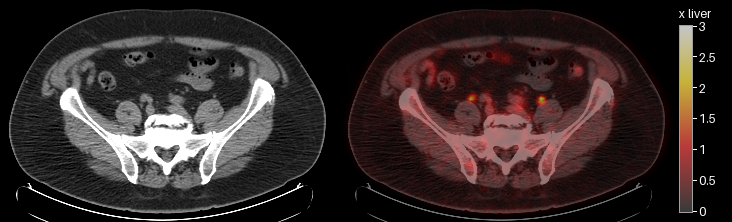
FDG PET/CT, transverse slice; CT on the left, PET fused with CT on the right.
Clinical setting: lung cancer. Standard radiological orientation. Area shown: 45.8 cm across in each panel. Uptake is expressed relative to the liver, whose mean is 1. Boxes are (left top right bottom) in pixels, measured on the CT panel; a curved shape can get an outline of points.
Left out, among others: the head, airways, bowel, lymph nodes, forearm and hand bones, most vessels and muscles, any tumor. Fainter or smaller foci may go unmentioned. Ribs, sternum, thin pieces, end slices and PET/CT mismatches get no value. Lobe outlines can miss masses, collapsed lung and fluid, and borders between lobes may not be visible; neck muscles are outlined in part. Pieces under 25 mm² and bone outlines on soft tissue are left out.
The slice passes through the pelvis.
On this slice:
- Left iliac artery: (171 95 183 103)
- Right iliac artery: (140 94 150 102)
- Left iliac vein: (168 104 187 117)
- Right iliac vein: (146 105 153 114)
- Left paraspinal muscles: (172 165 197 187); about 0.3 x liver
- Right paraspinal muscles: (140 164 163 186); about 0.3 x liver
- Left gluteus maximus: (218 158 248 175); about 0.3 x liver
- Right gluteus maximus: (88 162 120 179); about 0.3 x liver
- Left gluteus medius: (219 104 271 162); about 0.3 x liver
- Right gluteus medius: (63 114 119 165); about 0.4 x liver
- Left iliopsoas muscle: (195 89 251 130); about 0.3 x liver
- Right iliopsoas muscle: (87 102 139 133); about 0.3 x liver
- Left iliac bone: outline 258,79 269,84 273,91 273,98 266,101 225,141 216,156 213,173 207,182 202,183 200,164 213,139 213,134 226,130 243,115 250,103 253,88; about 0.5 x liver
- Right iliac bone: outline 70,88 76,91 83,109 93,121 105,131 120,137 137,166 135,183 130,181 122,170 121,160 112,146 87,123 61,107 61,96; about 0.6 x liver
- Sacrum: (122 128 211 173); about 0.5 x liver
- Vertebra: (149 115 183 123)